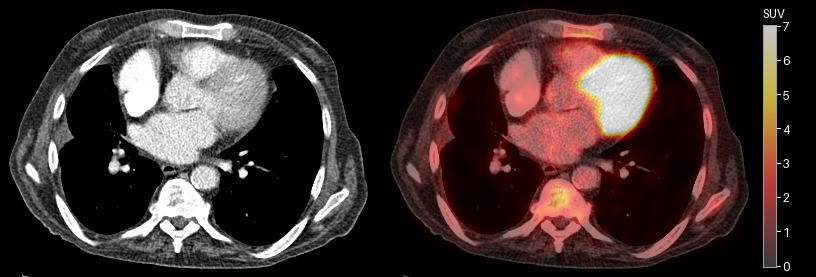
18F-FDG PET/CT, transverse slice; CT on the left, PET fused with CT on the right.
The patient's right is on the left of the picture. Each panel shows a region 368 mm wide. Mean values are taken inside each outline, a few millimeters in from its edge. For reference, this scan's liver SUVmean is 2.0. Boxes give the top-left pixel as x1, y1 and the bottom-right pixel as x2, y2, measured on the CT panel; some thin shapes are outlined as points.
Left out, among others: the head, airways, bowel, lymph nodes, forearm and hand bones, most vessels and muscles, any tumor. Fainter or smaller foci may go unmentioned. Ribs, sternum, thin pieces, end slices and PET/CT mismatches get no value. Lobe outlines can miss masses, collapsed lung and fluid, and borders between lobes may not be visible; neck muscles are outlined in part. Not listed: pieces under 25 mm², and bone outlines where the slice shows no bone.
Thoracic level.
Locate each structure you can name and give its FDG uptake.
The lower lobe of the left lung is at x1=213 y1=126 x2=322 y2=244, mean SUV 0.4, well below the liver. The lower lobe of the right lung is at x1=59 y1=139 x2=162 y2=233, mean SUV 0.4, well below the liver. Middle lobe of the right lung, x1=67 y1=66 x2=125 y2=147, mean SUV 0.5, well below the liver. The upper lobe of the left lung is at x1=235 y1=66 x2=322 y2=145, mean SUV 0.5, well below the liver. The upper lobe of the right lung is at x1=86 y1=68 x2=94 y2=78. Heart muscle, x1=199 y1=59 x2=269 y2=131, above the display maximum of SUV 7. The left atrium is at x1=141 y1=109 x2=215 y2=161, mean SUV 1.9, similar to the liver. Right atrium, x1=119 y1=56 x2=160 y2=113, mean SUV 1.9, similar to the liver. The left ventricle is at x1=193 y1=72 x2=255 y2=121, above the display maximum of SUV 7. Right ventricle x1=167 y1=42 x2=237 y2=79: mean SUV 2.5, above the liver. Aorta x1=164 y1=76 x2=194 y2=108 and x1=190 y1=165 x2=218 y2=188: mean SUV 1.9, similar to the liver. Left paraspinal muscles x1=184 y1=237 x2=226 y2=258: mean SUV 0.7. Right paraspinal muscles x1=133 y1=234 x2=171 y2=255: mean SUV 0.8. Left scapula: outline 344,189 347,190 346,196 325,215 316,220 315,216 329,198. Right scapula at x1=26 y1=164 x2=38 y2=181. Sternum at x1=180 y1=22 x2=224 y2=38. The vertebrae (parts of three levels) are at x1=158 y1=179 x2=200 y2=216 and x1=161 y1=220 x2=172 y2=228 and x1=186 y1=222 x2=198 y2=228 and x1=161 y1=225 x2=197 y2=242 and x1=173 y1=242 x2=182 y2=252. Right ribs at x1=81 y1=48 x2=108 y2=70 and x1=53 y1=96 x2=63 y2=118 and x1=49 y1=143 x2=57 y2=171 and outline 56,197 65,203 81,233 95,244 84,241 73,232 62,216 and outline 153,213 160,219 149,232 144,235 121,238 128,231 147,221. Left ribs: x1=295 y1=60 x2=315 y2=82 and x1=323 y1=109 x2=329 y2=136 and x1=312 y1=169 x2=323 y2=198 and x1=198 y1=216 x2=227 y2=241 and outline 303,220 305,224 302,230 280,252 265,258 252,255 262,253 274,245.